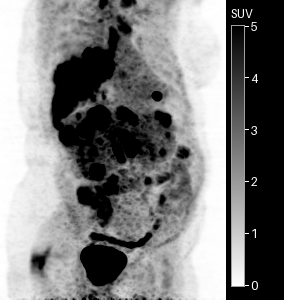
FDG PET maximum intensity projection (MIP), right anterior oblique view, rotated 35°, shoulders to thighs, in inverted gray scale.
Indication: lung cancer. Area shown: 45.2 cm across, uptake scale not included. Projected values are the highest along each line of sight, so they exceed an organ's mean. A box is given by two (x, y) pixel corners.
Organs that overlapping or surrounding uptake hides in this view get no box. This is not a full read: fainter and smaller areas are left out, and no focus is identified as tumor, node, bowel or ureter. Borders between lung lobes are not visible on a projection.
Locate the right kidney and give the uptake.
At (66, 123)-(107, 185); peak above SUV 5, the top of the scale.
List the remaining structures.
Left kidney: (122, 122)-(163, 173); peak above SUV 5, the top of the scale
An area of increased uptake lies in the chest, covering (50, 25)-(121, 124); peak above SUV 5, the top of the scale. A focus of increased uptake lies in the lower chest or upper abdomen, left of the midline, at (154, 111)-(172, 128); peak above SUV 5, the top of the scale. Focal uptake in the chest, left of the midline, at (151, 90)-(162, 102): peak above SUV 5, the top of the scale. A focus of increased uptake lies in the region below the hip bones, near the midline, at (87, 293)-(96, 299); peak above SUV 5, the top of the scale. Focal uptake in the lower neck, right of the midline, at (97, 0)-(109, 10): peak above SUV 5, the top of the scale. There is a focus of increased uptake in the chest, left of the midline (peak above SUV 5, the top of the scale), at (115, 14)-(132, 35).
There is also increased uptake at (79, 244)-(128, 286), (76, 173)-(120, 227), (102, 105)-(142, 164), (89, 231)-(152, 248), (58, 123)-(78, 147) and (88, 162)-(107, 181) on this projection (highest among them: peak above SUV 5, the top of the scale).